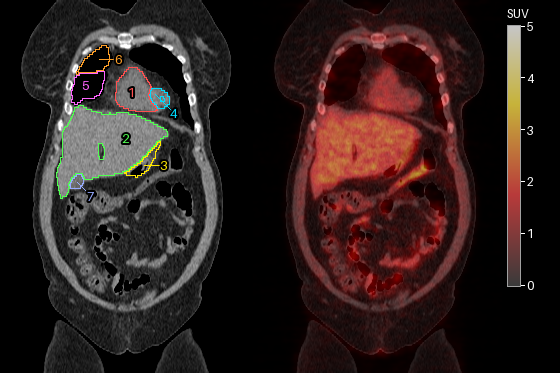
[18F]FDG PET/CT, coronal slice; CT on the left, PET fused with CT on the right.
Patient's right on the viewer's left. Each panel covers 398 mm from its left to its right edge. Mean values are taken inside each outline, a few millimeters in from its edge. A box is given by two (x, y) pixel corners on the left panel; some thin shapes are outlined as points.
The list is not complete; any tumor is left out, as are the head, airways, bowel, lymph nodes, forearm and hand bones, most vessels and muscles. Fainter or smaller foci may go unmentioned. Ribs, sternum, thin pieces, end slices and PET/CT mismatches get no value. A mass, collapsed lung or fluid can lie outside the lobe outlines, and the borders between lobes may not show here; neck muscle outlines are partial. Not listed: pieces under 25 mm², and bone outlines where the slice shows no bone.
The plane lies in the front part of the trunk.
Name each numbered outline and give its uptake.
1: right ventricle, mean SUV 1.4
2: liver, mean SUV 2.1
3: stomach with its contents, mean SUV 1.8
4: heart muscle
5: middle lobe of the right lung, mean SUV 0.4
6: upper lobe of the right lung, mean SUV 0.4
7: gallbladder, mean SUV 2.0
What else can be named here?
Upper lobe of the left lung: outline (144, 45) (158, 45) (163, 49) (167, 49) (180, 62) (181, 76) (186, 84) (185, 93) (188, 99) (189, 115) (193, 124) (192, 128) (189, 122) (182, 117) (181, 96) (173, 89) (170, 82) (156, 70) (147, 68) (138, 61) (131, 59) (129, 52); mean SUV 0.5
Left ventricle: (161, 97)-(163, 100)
Sternum: (118, 34)-(132, 48)
Right ribs: (82, 47)-(90, 53) and (72, 64)-(77, 72) and (65, 81)-(71, 89) and (64, 103)-(70, 113) and (58, 120)-(61, 128)
Left ribs: (151, 36)-(153, 40) and (164, 45)-(171, 50) and (178, 56)-(185, 63) and (184, 73)-(190, 81) and (189, 94)-(195, 104) and (195, 122)-(199, 130)